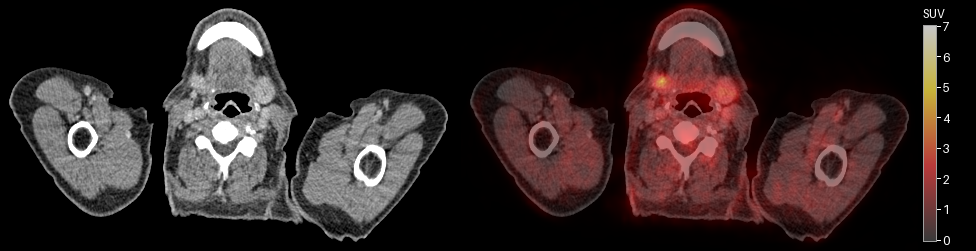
FDG PET/CT, transverse slice; left: CT; right: fused PET/CT.
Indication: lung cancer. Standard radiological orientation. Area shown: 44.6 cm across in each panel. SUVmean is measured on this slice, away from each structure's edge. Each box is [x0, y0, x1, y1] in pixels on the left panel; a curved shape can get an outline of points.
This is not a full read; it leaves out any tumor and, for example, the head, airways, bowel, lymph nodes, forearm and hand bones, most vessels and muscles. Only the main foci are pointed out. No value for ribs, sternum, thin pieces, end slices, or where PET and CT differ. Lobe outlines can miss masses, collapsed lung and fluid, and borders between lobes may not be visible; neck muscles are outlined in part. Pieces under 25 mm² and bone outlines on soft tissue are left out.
Level of the middle cervical spine.
| Structure | Location | Uptake |
|---|---|---|
| left humerus | [354, 144, 385, 187] | SUVmean 0.7 |
| right humerus | [68, 121, 97, 157] | SUVmean 0.6 |
| cervical vertebrae (parts of two levels) | [213, 121, 236, 142] and [247, 126, 255, 134] and outline 197,137 206,138 213,151 223,158 230,155 243,138 252,138 255,145 250,156 241,151 235,153 227,166 227,177 223,179 219,161 207,146 197,146 | SUVmean 2.0 |
A focus of increased uptake lies at the level of the middle of the neck, right of the midline, in front of the spine, at [196, 78, 204, 85]; peak SUV 4.3 in this picture.